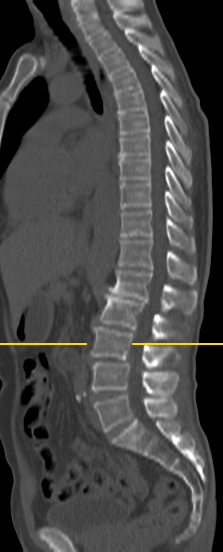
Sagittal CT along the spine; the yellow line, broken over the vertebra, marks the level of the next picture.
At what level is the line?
Level: L3.
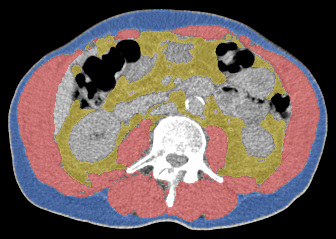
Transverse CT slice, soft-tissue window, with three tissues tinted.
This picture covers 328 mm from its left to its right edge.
Cross-sectional areas at the third lumbar vertebra:
Yellow: visceral fat, 94 cm²
Red: skeletal muscle, 157 cm²
Blue: subcutaneous fat, 92 cm²